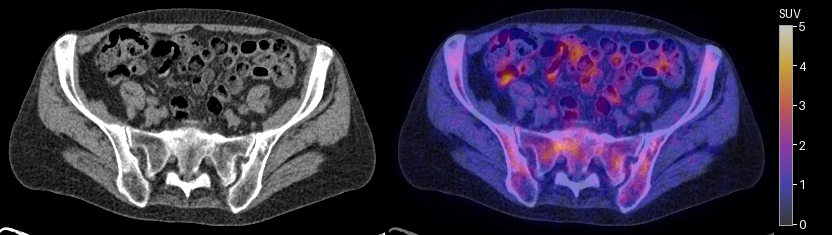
FDG PET/CT, axial view; left: CT; right: fused PET/CT.
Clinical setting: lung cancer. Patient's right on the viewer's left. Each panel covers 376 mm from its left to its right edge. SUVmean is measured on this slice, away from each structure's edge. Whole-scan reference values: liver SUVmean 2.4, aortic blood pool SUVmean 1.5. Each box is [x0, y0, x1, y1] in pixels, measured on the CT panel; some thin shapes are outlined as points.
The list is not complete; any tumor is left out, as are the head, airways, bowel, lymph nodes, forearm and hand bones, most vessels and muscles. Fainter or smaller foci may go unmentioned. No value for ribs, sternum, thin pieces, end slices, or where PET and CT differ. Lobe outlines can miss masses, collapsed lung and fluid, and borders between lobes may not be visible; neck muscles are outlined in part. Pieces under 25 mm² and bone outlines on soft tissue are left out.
Pelvis.
[{"structure": "left iliac artery", "location": "[238, 104, 247, 114]"}, {"structure": "right iliac artery", "location": "[147, 96, 157, 105]"}, {"structure": "left iliac vein", "location": "[227, 113, 241, 125]"}, {"structure": "right iliac vein", "location": "[145, 107, 160, 118]"}, {"structure": "left paraspinal muscles", "location": "[193, 192, 221, 209]", "uptake": "mean SUV 0.7"}, {"structure": "right paraspinal muscles", "location": "[153, 187, 181, 206]", "uptake": "mean SUV 0.8"}, {"structure": "left gluteus maximus", "location": "[264, 152, 323, 195]", "uptake": "mean SUV 0.9"}, {"structure": "right gluteus maximus", "location": "outline 64,147 75,147 92,156 110,173 116,191 110,191 67,162 62,155", "uptake": "mean SUV 0.9"}, {"structure": "left gluteus medius", "location": "outline 339,81 346,86 349,101 343,132 329,142 304,146 267,172 268,158 274,147 287,133 314,121 331,105", "uptake": "mean SUV 1.0"}, {"structure": "right gluteus medius", "location": "outline 44,83 52,87 74,115 106,139 112,147 115,165 105,165 86,146 69,135 53,131 42,122 37,111 37,95", "uptake": "mean SUV 1.0"}, {"structure": "left gluteus minimus", "location": "[308, 89, 330, 115]"}, {"structure": "right gluteus minimus", "location": "[53, 72, 61, 94]"}, {"structure": "left iliacus muscle", "location": "outline 310,63 306,97 300,108 284,122 267,128 265,121 285,99 301,91", "uptake": "mean SUV 1.1"}, {"structure": "left psoas muscle", "location": "[245, 86, 269, 111]", "uptake": "mean SUV 1.5"}, {"structure": "right psoas muscle", "location": "[121, 81, 144, 111]", "uptake": "mean SUV 1.3"}, {"structure": "right iliacus muscle", "location": "outline 77,87 83,90 87,98 104,104 120,120 108,122 94,114 85,105", "uptake": "mean SUV 0.9"}, {"structure": "left iliac bone", "location": "outline 321,45 328,46 333,56 325,71 320,101 307,116 277,138 262,169 261,188 247,206 234,213 228,203 229,189 242,176 242,166 248,162 255,147 255,135 284,125 306,101 317,49", "uptake": "mean SUV 1.8"}, {"structure": "right iliac bone", "location": "outline 66,34 75,35 72,73 76,93 94,115 109,125 124,129 128,153 135,157 139,173 147,183 148,196 144,206 136,205 120,193 117,188 119,166 111,141 63,91 54,45", "uptake": "mean SUV 1.7"}, {"structure": "sacrum", "location": "[126, 128, 254, 196]", "uptake": "mean SUV 2.0"}]